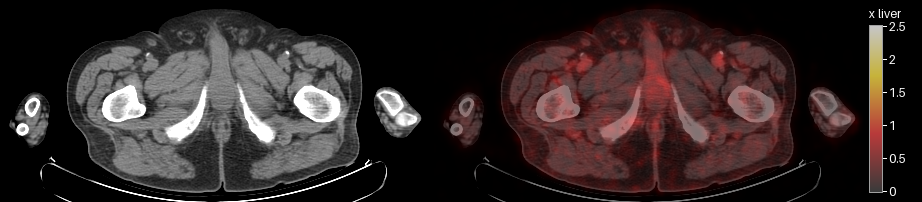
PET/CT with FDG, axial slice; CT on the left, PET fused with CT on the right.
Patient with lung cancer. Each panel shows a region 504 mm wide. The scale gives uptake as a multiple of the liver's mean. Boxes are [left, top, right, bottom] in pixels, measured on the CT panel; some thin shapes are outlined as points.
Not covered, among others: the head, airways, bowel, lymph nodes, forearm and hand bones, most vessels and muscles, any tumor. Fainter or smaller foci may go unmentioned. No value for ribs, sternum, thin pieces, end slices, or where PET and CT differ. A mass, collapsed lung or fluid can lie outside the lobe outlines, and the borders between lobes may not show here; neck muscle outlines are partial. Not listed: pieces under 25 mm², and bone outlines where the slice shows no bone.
The slice passes through the pelvis.
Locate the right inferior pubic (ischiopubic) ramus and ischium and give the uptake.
Outline 204,88 204,105 197,125 180,140 169,137 167,128 181,122 195,110; mean uptake 0.4 times the liver's.
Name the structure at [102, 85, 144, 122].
Right femur, mean uptake 0.4 times the liver's.
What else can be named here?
Left iliopsoas: [294, 72, 311, 87]; mean uptake 0.3 times the liver's
Left inferior pubic (ischiopubic) ramus and ischium: outline 238,85 249,109 273,131 270,141 261,140 251,130 244,115; mean uptake 0.1 times the liver's
Left femur: [294, 85, 340, 122]; mean uptake 0.3 times the liver's
Right iliopsoas: [126, 75, 138, 86]
Right gluteus maximus: [114, 136, 191, 177]; mean uptake 0.3 times the liver's
Left gluteus maximus: [253, 133, 339, 177]; mean uptake 0.3 times the liver's